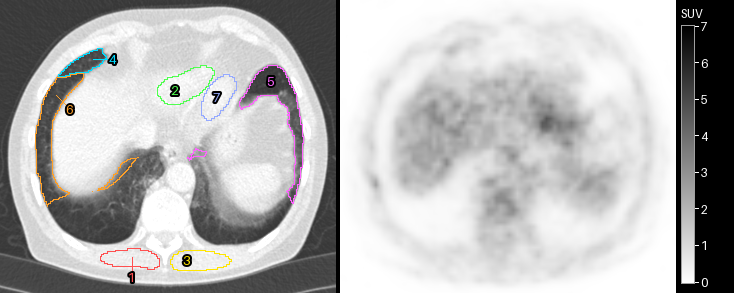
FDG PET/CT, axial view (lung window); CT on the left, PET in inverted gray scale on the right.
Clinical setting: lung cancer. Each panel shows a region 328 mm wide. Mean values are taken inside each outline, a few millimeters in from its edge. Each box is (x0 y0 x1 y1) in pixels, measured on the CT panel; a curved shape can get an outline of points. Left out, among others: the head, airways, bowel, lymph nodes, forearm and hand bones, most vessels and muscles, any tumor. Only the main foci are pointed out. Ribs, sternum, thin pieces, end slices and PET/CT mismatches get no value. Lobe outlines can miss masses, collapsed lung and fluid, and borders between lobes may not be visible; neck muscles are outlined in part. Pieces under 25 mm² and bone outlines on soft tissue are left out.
Level of the lung bases and upper abdomen.
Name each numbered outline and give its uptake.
1: right paraspinal muscles, mean SUV 0.9
2: right ventricle
3: left paraspinal muscles, mean SUV 0.8
4: middle lobe of the right lung
5: lower lobe of the left lung, mean SUV 0.2
6: lower lobe of the right lung, mean SUV 0.3
7: heart muscle, SUV up to 4.6 here
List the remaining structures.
Liver: (99 85 132 99)
Stomach with its contents: (217 121 242 161); mean SUV 2.3
Aorta: (167 162 194 190); mean SUV 1.8
IVC: (127 121 154 147); mean SUV 2.0
Vertebrae (parts of two levels): (143 190 188 229) and (172 236 180 243) and (147 238 160 243) and (146 244 180 263); mean SUV 2.6
Right ribs: (38 81 49 100) and (29 127 34 147) and (32 174 40 204) and (135 228 145 240) and (64 234 86 249)
Left ribs: (292 79 300 96) and (303 121 309 138) and (301 162 308 184) and (184 227 199 245) and (249 230 277 250)